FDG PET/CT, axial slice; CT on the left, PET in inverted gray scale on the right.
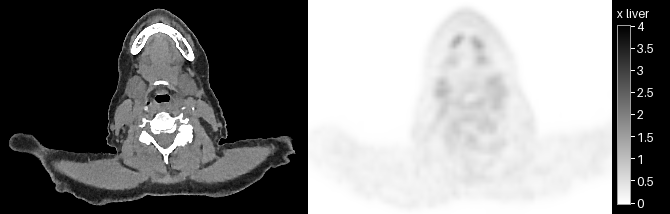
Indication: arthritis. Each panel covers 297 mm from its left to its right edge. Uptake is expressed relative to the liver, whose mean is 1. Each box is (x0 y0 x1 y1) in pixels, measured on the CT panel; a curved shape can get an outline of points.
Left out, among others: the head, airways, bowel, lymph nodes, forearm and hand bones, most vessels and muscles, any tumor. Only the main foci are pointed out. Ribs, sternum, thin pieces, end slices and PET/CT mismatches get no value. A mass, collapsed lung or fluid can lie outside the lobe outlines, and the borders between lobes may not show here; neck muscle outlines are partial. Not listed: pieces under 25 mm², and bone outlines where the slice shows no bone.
Level of the middle cervical spine.
The left deep back muscles (part) are at (174 154 192 172). Right deep back muscles (part): (141 159 156 172). Cervical vertebrae (parts of two levels) at (151 113 173 123) and outline 174,123 177,133 187,127 193,139 187,145 178,146 167,157 140,142 140,135 145,133 163,152 167,152 174,145 177,133 154,134 151,124 162,130 170,129.